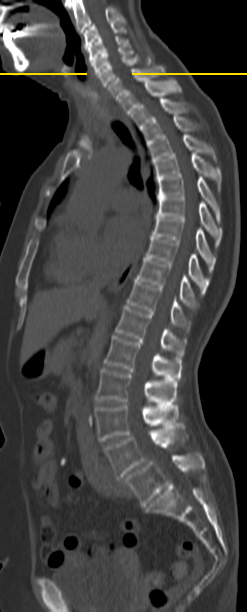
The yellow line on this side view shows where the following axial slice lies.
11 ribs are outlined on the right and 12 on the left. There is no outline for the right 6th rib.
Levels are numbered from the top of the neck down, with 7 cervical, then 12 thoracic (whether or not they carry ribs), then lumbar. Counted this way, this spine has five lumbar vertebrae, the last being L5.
The line runs through the body of C6.
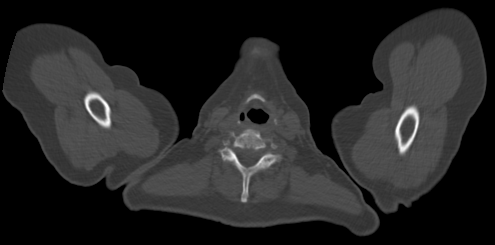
Transverse CT slice, bone window.
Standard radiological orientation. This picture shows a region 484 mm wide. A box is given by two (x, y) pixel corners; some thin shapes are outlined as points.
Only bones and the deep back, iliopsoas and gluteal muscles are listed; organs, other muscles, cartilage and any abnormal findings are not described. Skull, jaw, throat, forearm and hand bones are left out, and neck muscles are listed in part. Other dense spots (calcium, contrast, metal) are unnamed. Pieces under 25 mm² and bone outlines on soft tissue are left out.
Structures:
C6: (231, 132)-(277, 148) and (220, 139)-(230, 145)
Part of C7: outline (224, 147) (231, 149) (244, 167) (254, 166) (263, 155) (280, 155) (280, 160) (258, 169) (248, 178) (245, 202) (241, 200) (243, 174) (231, 160) (223, 159) (220, 150)
Left humerus: (395, 102)-(419, 154)
Right humerus: (83, 89)-(110, 128)
Left paraspinal muscles (part): (252, 175)-(279, 199)
Right paraspinal muscles (part): (212, 166)-(239, 194)